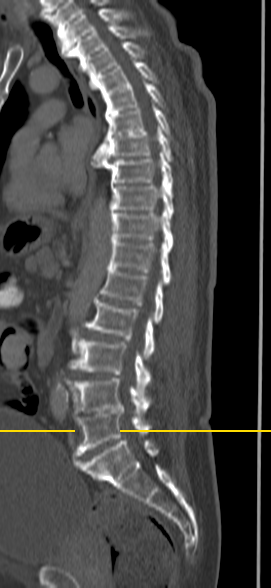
The yellow line on this side view shows where the following axial slice lies.
Level: L5.
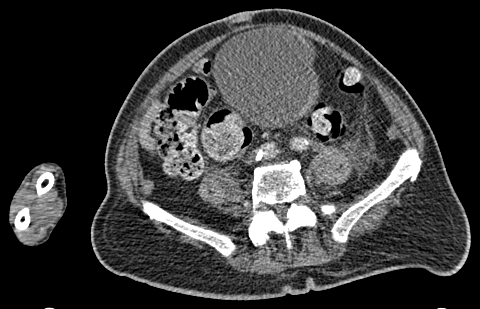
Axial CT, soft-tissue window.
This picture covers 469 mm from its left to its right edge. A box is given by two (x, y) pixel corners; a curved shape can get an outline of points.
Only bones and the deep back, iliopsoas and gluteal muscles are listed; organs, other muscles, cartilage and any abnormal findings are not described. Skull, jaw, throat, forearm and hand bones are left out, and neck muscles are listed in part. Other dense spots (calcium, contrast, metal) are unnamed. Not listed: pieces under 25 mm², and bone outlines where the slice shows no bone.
Labeled structures:
L5 vertebra: (252, 160)-(303, 202) and (256, 214)-(282, 242) and (287, 210)-(312, 229) and (286, 234)-(289, 246)
Left ilium: outline (407, 148) (416, 148) (419, 153) (420, 167) (416, 178) (404, 179) (385, 198) (369, 207) (352, 223) (345, 241) (333, 238) (332, 228) (337, 220) (350, 206) (377, 189)
Right ilium: outline (143, 200) (154, 203) (176, 219) (226, 237) (234, 249) (226, 256) (203, 239) (150, 218) (143, 210)
Sacrum: (321, 205)-(332, 213)
Left deep back muscles: (295, 230)-(336, 266)
Right deep back muscles: (236, 237)-(285, 272)
Left gluteus medius: outline (401, 188) (405, 192) (399, 204) (389, 211) (376, 229) (363, 235) (352, 232) (353, 226) (370, 208)
Right gluteus medius: (176, 234)-(192, 241)
Left psoas: (312, 148)-(349, 184)
Right psoas: (200, 170)-(242, 207)